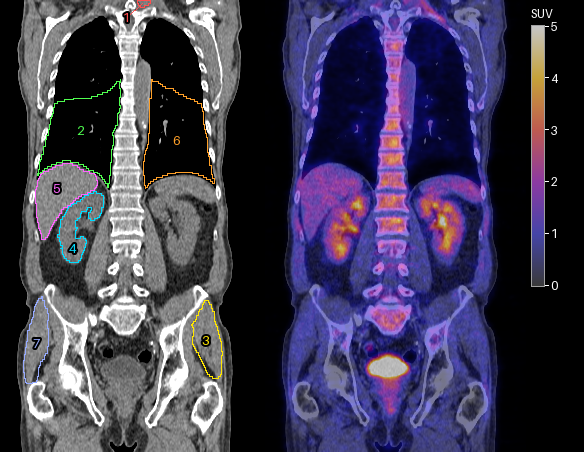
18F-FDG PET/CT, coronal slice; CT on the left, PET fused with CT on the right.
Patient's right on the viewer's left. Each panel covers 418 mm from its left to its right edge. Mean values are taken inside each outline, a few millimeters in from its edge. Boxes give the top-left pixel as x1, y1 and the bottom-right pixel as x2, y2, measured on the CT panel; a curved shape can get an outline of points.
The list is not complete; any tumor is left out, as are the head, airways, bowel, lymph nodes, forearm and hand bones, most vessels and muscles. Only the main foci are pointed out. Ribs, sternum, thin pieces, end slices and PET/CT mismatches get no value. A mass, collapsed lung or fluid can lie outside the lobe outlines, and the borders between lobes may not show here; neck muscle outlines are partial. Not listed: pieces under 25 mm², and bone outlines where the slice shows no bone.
The plane lies in the back part of the trunk.
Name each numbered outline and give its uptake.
1: left deep back muscles
2: right lower lobe, SUVmean 0.5
3: left gluteus medius, SUVmean 0.8
4: right kidney, SUVmean 2.5
5: liver, SUVmean 1.7
6: left lower lobe, SUVmean 0.5
7: right gluteus medius, SUVmean 0.8
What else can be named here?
Urinary bladder: x1=101 y1=358 x2=144 y2=382; peak above SUV 5, the top of the scale
Left kidney: x1=149 y1=197 x2=198 y2=262; SUVmean 2.5
Left upper lobe: x1=140 y1=19 x2=201 y2=102; SUVmean 0.5
Right upper lobe: x1=54 y1=17 x2=120 y2=102; SUVmean 0.5
Spleen: x1=154 y1=174 x2=214 y2=202; SUVmean 1.6
Aorta: x1=135 y1=60 x2=150 y2=132; SUVmean 1.4
Right deep back muscles: x1=107 y1=0 x2=123 y2=8
Left gluteus minimus: x1=182 y1=326 x2=201 y2=378; SUVmean 0.9
Right gluteus minimus: x1=40 y1=319 x2=62 y2=380; SUVmean 0.8
Left psoas: x1=143 y1=212 x2=164 y2=288; SUVmean 0.8
Left iliacus: x1=162 y1=298 x2=191 y2=322; SUVmean 0.7
Right psoas: x1=86 y1=216 x2=108 y2=286; SUVmean 0.8
Right iliopsoas: x1=55 y1=294 x2=84 y2=322; SUVmean 0.7
Left ilium, acetabulum and ischium: outline 195,285 201,287 207,295 183,324 181,348 183,349 183,359 187,368 186,376 176,395 173,395 165,403 164,410 157,418 155,425 147,427 145,416 156,404 159,375 163,363 163,349 159,340 161,332 165,326 179,321 193,307 193,289; SUVmean 0.7
Right ilium, acetabulum and ischium: outline 49,283 54,287 54,307 58,309 65,319 74,324 81,324 86,319 83,357 87,376 89,377 92,402 103,416 101,425 95,423 95,418 88,410 85,401 74,395 67,379 60,372 59,366 60,358 62,357 64,332 62,323 46,301 45,293 43,292; SUVmean 0.6
Sacrum: x1=100 y1=304 x2=145 y2=333 and x1=90 y1=315 x2=95 y2=323; SUVmean 2.2
Left clavicle: x1=186 y1=0 x2=194 y2=3
Left femur: x1=191 y1=381 x2=222 y2=432 and x1=176 y1=377 x2=184 y2=387; SUVmean 0.3
Right femur: x1=27 y1=381 x2=52 y2=421 and x1=59 y1=371 x2=74 y2=389; SUVmean 0.3
Left scapula: outline 198,8 210,8 214,13 212,15 213,33 221,68 221,87 217,108 213,108 212,103 218,95 221,85 218,56 212,36 205,26 190,20 189,13 191,9; SUVmean 0.6
Right scapula: outline 63,13 67,13 65,20 52,25 44,39 38,73 38,93 42,101 42,108 38,108 37,71 42,41 46,33 46,17 48,15 60,17; SUVmean 0.7
Vertebrae (parts of 17 levels): x1=125 y1=0 x2=134 y2=8 and x1=105 y1=6 x2=127 y2=18 and x1=133 y1=8 x2=155 y2=20 and x1=118 y1=19 x2=138 y2=38 and x1=119 y1=39 x2=136 y2=55 and x1=121 y1=56 x2=136 y2=70 and x1=121 y1=71 x2=134 y2=85 and x1=121 y1=86 x2=133 y2=100 and x1=121 y1=101 x2=134 y2=115 and x1=116 y1=118 x2=136 y2=132 and x1=114 y1=135 x2=137 y2=149 and x1=113 y1=152 x2=138 y2=168 and x1=112 y1=171 x2=140 y2=188 and x1=109 y1=193 x2=142 y2=211 and x1=110 y1=216 x2=143 y2=235 and x1=113 y1=240 x2=140 y2=256 and x1=107 y1=263 x2=118 y2=273 and x1=133 y1=264 x2=142 y2=275 and x1=98 y1=283 x2=115 y2=297 and x1=133 y1=285 x2=147 y2=295 and x1=116 y1=294 x2=132 y2=301; SUVmean 2.5
Right ribs: x1=109 y1=21 x2=117 y2=27 and x1=60 y1=34 x2=70 y2=44 and x1=115 y1=38 x2=117 y2=42 and x1=53 y1=53 x2=61 y2=63 and x1=50 y1=69 x2=56 y2=82 and x1=48 y1=88 x2=54 y2=98 and x1=46 y1=107 x2=51 y2=119 and x1=41 y1=129 x2=47 y2=142 and x1=34 y1=154 x2=39 y2=168 and x1=29 y1=191 x2=33 y2=202 and x1=34 y1=231 x2=38 y2=239
Left ribs: x1=163 y1=13 x2=173 y2=20 and x1=140 y1=23 x2=144 y2=29 and x1=184 y1=28 x2=194 y2=40 and x1=195 y1=47 x2=202 y2=57 and x1=199 y1=64 x2=205 y2=72 and x1=201 y1=81 x2=207 y2=91 and x1=203 y1=99 x2=208 y2=112 and x1=205 y1=122 x2=209 y2=134 and x1=209 y1=148 x2=214 y2=162 and x1=216 y1=186 x2=219 y2=198 and x1=213 y1=231 x2=216 y2=239
Increased uptake in or close to the left kidney lies at x1=174 y1=214 x2=180 y2=228, x1=181 y1=234 x2=183 y2=237 and x1=181 y1=242 x2=182 y2=247; highest among them: peak above SUV 5, the top of the scale. On PET there is increased uptake at x1=73 y1=246 x2=77 y2=250, x1=85 y1=227 x2=90 y2=230 and x1=88 y1=201 x2=95 y2=207, in or next to the right kidney (highest among them: peak SUV 4.6 in this picture).